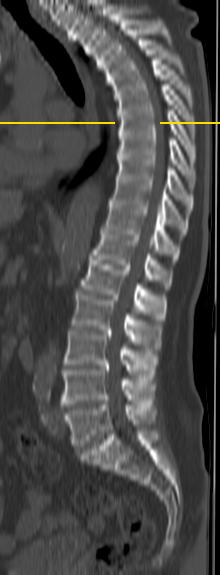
Sagittal CT along the spine; the yellow line, broken over the vertebra, marks the level of the next picture.
The line crosses the T7 vertebral body.
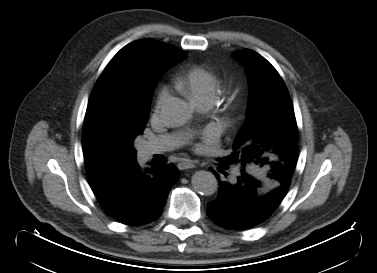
CT, axial slice, soft-tissue window.
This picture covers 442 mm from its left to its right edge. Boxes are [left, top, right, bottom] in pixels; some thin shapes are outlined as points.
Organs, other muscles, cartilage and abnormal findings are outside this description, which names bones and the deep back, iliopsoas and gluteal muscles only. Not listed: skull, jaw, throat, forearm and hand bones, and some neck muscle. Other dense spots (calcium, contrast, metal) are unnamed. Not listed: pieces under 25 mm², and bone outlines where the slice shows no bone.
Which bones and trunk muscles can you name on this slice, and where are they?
| Structure | Location |
|---|---|
| part of T6 | [178, 243, 184, 250] |
| T7 vertebra | [169, 188, 199, 221] and [164, 225, 201, 239] |
| left 3rd rib | [259, 51, 283, 77] |
| left 4th rib | [294, 101, 301, 128] |
| left 5th rib | [297, 151, 305, 173] |
| left 6th rib | [281, 190, 296, 212] |
| left 7th rib | [241, 228, 265, 239] |
| right 3rd rib | [98, 41, 128, 73] |
| right 4th rib | [77, 97, 86, 127] |
| right 5th rib | [75, 144, 82, 166] |
| right 6th rib | [81, 181, 94, 206] |
| right 7th rib | [109, 223, 127, 231] |
| sternum | [181, 35, 207, 49] |
| left scapula | outline 326,160 330,162 330,169 315,182 311,192 290,209 309,191 322,164 |
| right scapula | outline 51,159 57,162 65,175 67,187 72,197 87,207 90,212 85,211 70,197 63,178 50,170 48,162 |
| left deep back muscles | [187, 237, 222, 251] |
| right deep back muscles | [142, 234, 177, 248] |